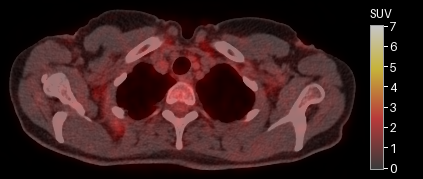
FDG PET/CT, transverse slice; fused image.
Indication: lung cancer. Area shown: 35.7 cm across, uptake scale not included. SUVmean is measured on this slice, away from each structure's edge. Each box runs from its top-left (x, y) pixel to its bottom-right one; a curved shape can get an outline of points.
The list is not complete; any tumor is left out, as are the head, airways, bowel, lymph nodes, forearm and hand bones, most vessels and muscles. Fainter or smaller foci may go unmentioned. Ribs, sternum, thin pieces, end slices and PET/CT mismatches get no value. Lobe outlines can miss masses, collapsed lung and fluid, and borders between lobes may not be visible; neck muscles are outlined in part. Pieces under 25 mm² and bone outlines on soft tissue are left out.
Level of the thoracic inlet.
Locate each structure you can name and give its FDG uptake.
Outlined structures:
- Left upper lobe: (197, 64) to (253, 120); SUVmean 0.6
- Right upper lobe: (117, 63) to (173, 117); SUVmean 0.6
- Left deep back muscles: (185, 123) to (213, 147); SUVmean 0.7
- Right deep back muscles: (145, 121) to (173, 144); SUVmean 0.8
- Left clavicle: (214, 41) to (244, 62)
- Right clavicle: (125, 37) to (161, 62); SUVmean 1.2
- Left scapula: outline (309, 84) (319, 85) (324, 95) (319, 102) (311, 103) (305, 109) (306, 128) (302, 145) (296, 150) (293, 127) (289, 123) (273, 126); SUVmean 1.1
- Right scapula: (42, 73) to (84, 142); SUVmean 1.1
- Vertebra: (166, 83) to (194, 103) and outline (165, 111) (171, 112) (177, 118) (185, 117) (189, 112) (196, 114) (196, 117) (189, 120) (182, 129) (181, 148) (175, 145) (177, 132) (174, 124) (163, 116); SUVmean 2.0
- Right ribs: (114, 74) to (125, 85) and (112, 108) to (124, 117)
- Left ribs: (243, 77) to (256, 90) and (245, 109) to (258, 120)